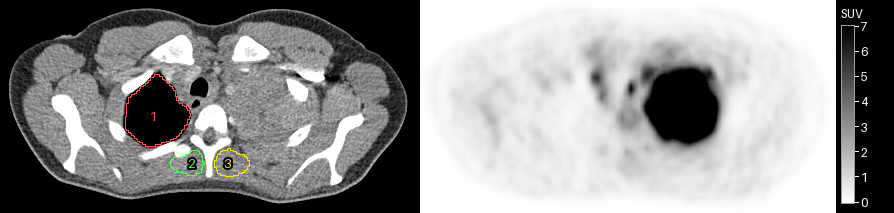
18F-FDG PET/CT, transverse slice; CT on the left, PET in inverted gray scale on the right.
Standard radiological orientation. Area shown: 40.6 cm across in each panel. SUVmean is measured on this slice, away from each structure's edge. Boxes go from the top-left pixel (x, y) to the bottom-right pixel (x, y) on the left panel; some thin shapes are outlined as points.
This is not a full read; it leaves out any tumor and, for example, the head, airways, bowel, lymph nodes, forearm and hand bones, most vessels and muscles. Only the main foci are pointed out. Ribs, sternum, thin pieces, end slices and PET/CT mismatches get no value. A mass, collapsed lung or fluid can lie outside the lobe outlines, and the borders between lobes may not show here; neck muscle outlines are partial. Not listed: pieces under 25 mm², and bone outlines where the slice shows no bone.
The slice passes through the thoracic inlet.
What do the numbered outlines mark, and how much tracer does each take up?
1: upper lobe of the right lung, mean SUV 0.4
2: right paraspinal muscles, mean SUV 0.8
3: left paraspinal muscles, mean SUV 1.2
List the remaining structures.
Left clavicle: (232, 36) to (269, 61); mean SUV 2.3
Right clavicle: (150, 36) to (193, 64); mean SUV 2.0
Left scapula: outline (358, 114) (362, 121) (346, 134) (335, 161) (335, 170) (341, 178) (338, 182) (331, 183) (330, 166) (323, 158) (314, 159) (300, 170) (311, 156) (332, 143) (345, 117); mean SUV 0.9
Right scapula: outline (59, 94) (71, 98) (84, 130) (88, 135) (91, 132) (88, 136) (99, 145) (105, 158) (97, 157) (100, 155) (94, 147) (84, 145) (75, 156) (74, 170) (65, 167) (71, 152) (66, 121) (52, 106) (53, 97) and (111, 166) to (121, 180); mean SUV 1.5
Vertebrae (parts of two levels): (196, 105) to (226, 132) and outline (191, 139) (201, 140) (207, 147) (212, 147) (220, 139) (230, 140) (213, 153) (210, 165) (212, 170) (209, 176) (207, 175) (205, 153) and (176, 145) to (189, 156); mean SUV 2.9
Right ribs: (122, 73) to (150, 93) and (111, 122) to (124, 139) and (143, 142) to (178, 156)
Left ribs: (288, 80) to (306, 99) and (288, 126) to (309, 146)
Increased uptake in the chest, left of the midline, next to the left clavicle and the spine covers (206, 60) to (301, 149) (peak above the display maximum of SUV 7). A focus of increased uptake lies in the lower neck or upper chest, right of the midline, next to the upper lobe of the right lung and the right clavicle, at (170, 64) to (186, 101); SUV up to 5.9 here.